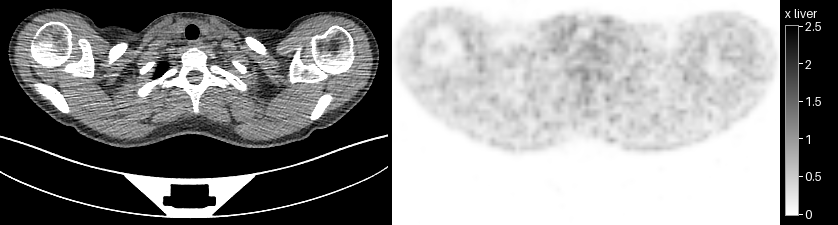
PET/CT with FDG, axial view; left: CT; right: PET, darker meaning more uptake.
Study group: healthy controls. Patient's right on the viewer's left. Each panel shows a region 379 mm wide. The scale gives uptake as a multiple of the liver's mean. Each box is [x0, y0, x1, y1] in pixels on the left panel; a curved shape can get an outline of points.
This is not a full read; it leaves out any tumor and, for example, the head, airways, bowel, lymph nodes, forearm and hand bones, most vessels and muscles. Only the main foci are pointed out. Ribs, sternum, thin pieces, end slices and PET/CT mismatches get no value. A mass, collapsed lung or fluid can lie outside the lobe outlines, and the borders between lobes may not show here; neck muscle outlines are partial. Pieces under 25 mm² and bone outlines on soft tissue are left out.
Lower neck and top of the chest.
Left thyroid lobe at [191, 22, 208, 34]. Right thyroid lobe: [175, 22, 190, 33]. The left deep back muscles are at [201, 89, 226, 116], mean uptake 0.5 times the liver's. Right deep back muscles [162, 89, 190, 115]: mean uptake 0.5 times the liver's. Left clavicle: [246, 37, 265, 55]. Right clavicle: [108, 43, 126, 63]. Left humerus [311, 26, 353, 74]: mean uptake 0.4 times the liver's. Right humerus, [31, 22, 72, 67], mean uptake 0.2 times the liver's. The left scapula is at [290, 47, 328, 83] and [311, 94, 332, 119], mean uptake 0.5 times the liver's. The right scapula is at [61, 39, 94, 77] and [36, 83, 68, 112], mean uptake 0.5 times the liver's. The vertebrae (parts of two levels) are at [182, 48, 206, 67] and outline 184,66 190,68 184,76 190,85 201,84 204,72 199,68 202,66 211,76 227,84 224,87 208,85 198,97 194,110 193,100 183,87 164,85 178,77, mean uptake 0.7 times the liver's. The right ribs are at [141, 62, 154, 73] and [139, 66, 178, 96]. The left ribs are at [234, 62, 246, 73] and [209, 64, 246, 90].